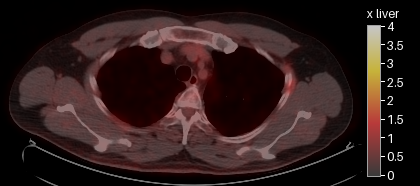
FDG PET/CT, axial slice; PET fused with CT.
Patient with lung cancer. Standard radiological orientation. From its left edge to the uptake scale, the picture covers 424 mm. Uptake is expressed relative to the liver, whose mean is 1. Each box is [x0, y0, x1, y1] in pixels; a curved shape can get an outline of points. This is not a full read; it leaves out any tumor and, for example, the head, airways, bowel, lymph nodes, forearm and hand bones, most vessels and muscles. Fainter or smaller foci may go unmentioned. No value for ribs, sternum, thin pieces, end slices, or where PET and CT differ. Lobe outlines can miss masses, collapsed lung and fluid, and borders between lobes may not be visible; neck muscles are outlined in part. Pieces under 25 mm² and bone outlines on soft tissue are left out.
Chest.
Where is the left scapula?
Outline 300,111 309,112 309,117 300,117 288,132 276,140 270,148 272,157 264,157 254,149 238,152 244,146 263,147 270,144 291,127.
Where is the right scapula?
Outline 66,104 70,104 82,122 95,133 109,139 121,136 130,144 116,141 109,143 103,150 96,149 97,138 76,116 70,111 57,109.
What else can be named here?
Right ribs: [132, 33, 152, 47] and [100, 51, 112, 63] and [90, 77, 95, 90] and [95, 98, 106, 113] and [166, 105, 175, 117]
Left deep back muscles: [189, 127, 210, 147]; mean uptake 0.3 times the liver's
Left upper lobe: [204, 48, 283, 134]; mean uptake 0.2 times the liver's
Right deep back muscles: [156, 125, 181, 145]; mean uptake 0.4 times the liver's
Right upper lobe: [98, 47, 184, 125]; mean uptake 0.2 times the liver's
Left ribs: [225, 41, 236, 53] and [255, 45, 272, 62] and [285, 73, 290, 85] and [278, 93, 287, 108] and [202, 112, 209, 124] and outline 263,125 263,128 259,132 244,141 229,142 221,138 243,136
Vertebrae (parts of two levels): [178, 87, 201, 108] and [162, 110, 184, 127] and [190, 113, 208, 131] and [182, 120, 191, 143]; mean uptake 0.6 times the liver's
Sternum: [163, 26, 214, 44]